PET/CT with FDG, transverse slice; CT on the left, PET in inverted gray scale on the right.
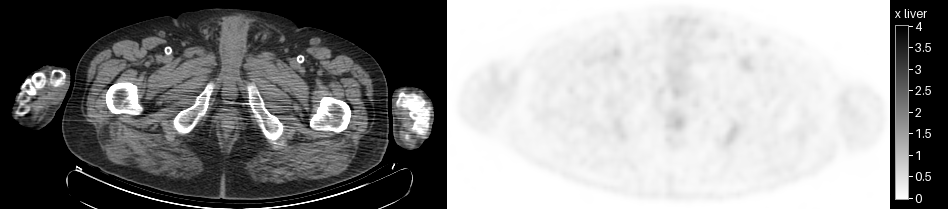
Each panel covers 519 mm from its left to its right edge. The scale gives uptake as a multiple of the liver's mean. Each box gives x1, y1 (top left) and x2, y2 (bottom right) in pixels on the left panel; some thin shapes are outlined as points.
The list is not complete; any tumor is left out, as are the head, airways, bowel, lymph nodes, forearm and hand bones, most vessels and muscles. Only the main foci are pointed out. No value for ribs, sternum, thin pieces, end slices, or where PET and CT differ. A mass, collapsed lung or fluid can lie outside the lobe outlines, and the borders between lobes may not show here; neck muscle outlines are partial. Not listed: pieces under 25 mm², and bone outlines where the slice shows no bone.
Pelvis.
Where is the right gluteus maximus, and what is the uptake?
At x1=104 y1=125 x2=200 y2=176; mean uptake 0.2 times the liver's.
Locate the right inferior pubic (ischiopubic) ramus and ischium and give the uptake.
Outline 209,83 213,88 204,113 188,132 180,133 174,126 174,119 195,103; mean uptake 0.2 times the liver's.
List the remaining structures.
Right femur: x1=105 y1=82 x2=141 y2=114; mean uptake 0.3 times the liver's
Left femur: x1=311 y1=96 x2=351 y2=132; mean uptake 0.2 times the liver's
Left inferior pubic (ischiopubic) ramus and ischium: x1=246 y1=83 x2=283 y2=141; mean uptake 0.2 times the liver's
Left gluteus maximus: x1=249 y1=141 x2=349 y2=181; mean uptake 0.2 times the liver's
Left iliopsoas: x1=315 y1=83 x2=326 y2=97